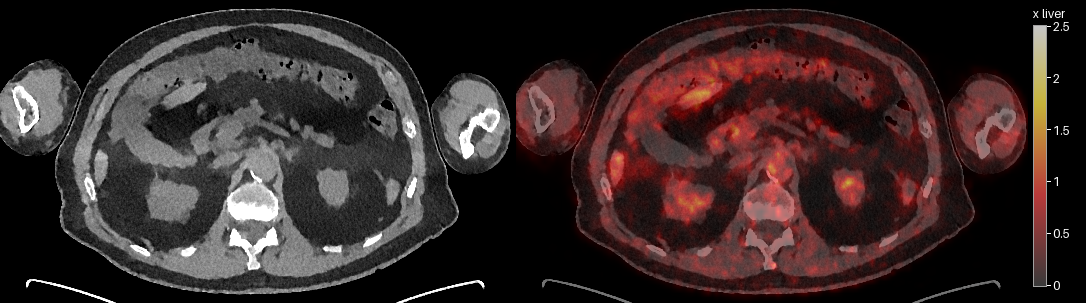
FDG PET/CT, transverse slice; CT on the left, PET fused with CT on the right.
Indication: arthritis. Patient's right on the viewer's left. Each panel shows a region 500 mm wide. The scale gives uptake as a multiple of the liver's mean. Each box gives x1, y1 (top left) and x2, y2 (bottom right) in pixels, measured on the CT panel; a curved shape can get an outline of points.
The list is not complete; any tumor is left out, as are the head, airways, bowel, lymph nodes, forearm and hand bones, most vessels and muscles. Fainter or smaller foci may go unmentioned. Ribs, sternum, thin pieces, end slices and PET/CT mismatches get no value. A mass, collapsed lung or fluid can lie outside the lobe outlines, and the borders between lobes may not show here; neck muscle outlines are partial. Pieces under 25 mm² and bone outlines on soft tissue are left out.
The slice passes through the abdomen.
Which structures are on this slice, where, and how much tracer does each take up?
Left adrenal gland at x1=284 y1=147 x2=298 y2=160. Gallbladder x1=126 y1=124 x2=171 y2=161: mean uptake 0.1 times the liver's. The left kidney is at x1=318 y1=168 x2=349 y2=206, mean uptake 0.8 times the liver's. Right kidney at x1=147 y1=181 x2=197 y2=220. The liver is at x1=164 y1=82 x2=205 y2=106 and x1=93 y1=151 x2=106 y2=183, mean uptake on this slice 1.2 times the whole liver's mean. Pancreas x1=215 y1=101 x2=261 y2=147 and x1=301 y1=125 x2=334 y2=146: mean uptake 0.7 times the liver's. Spleen at x1=387 y1=181 x2=398 y2=203. Aorta x1=249 y1=155 x2=277 y2=180: mean uptake 0.8 times the liver's. Inferior vena cava: x1=213 y1=153 x2=238 y2=166. Portal and splenic vein at outline 253,118 259,121 272,122 287,131 287,135 278,134 263,124 254,122 246,124 238,134 235,134 235,128 238,125. Left deep back muscles x1=261 y1=240 x2=333 y2=273: mean uptake 0.3 times the liver's. The right deep back muscles are at x1=175 y1=243 x2=245 y2=275, mean uptake 0.3 times the liver's. The left humerus is at x1=459 y1=107 x2=499 y2=158, mean uptake 0.2 times the liver's. Right humerus x1=12 y1=84 x2=37 y2=132: mean uptake 0.2 times the liver's. Vertebrae (parts of two levels) x1=227 y1=184 x2=277 y2=221 and x1=267 y1=227 x2=278 y2=246 and x1=227 y1=228 x2=238 y2=247 and outline 238,237 252,247 265,237 271,239 271,246 262,247 255,253 257,269 247,267 249,254 243,247 233,244: mean uptake 0.5 times the liver's. Right ribs: x1=84 y1=177 x2=94 y2=199 and x1=131 y1=245 x2=149 y2=255 and x1=180 y1=246 x2=194 y2=255. The left ribs are at x1=405 y1=122 x2=414 y2=136 and x1=408 y1=177 x2=416 y2=196 and x1=366 y1=234 x2=380 y2=245 and x1=323 y1=246 x2=340 y2=252.